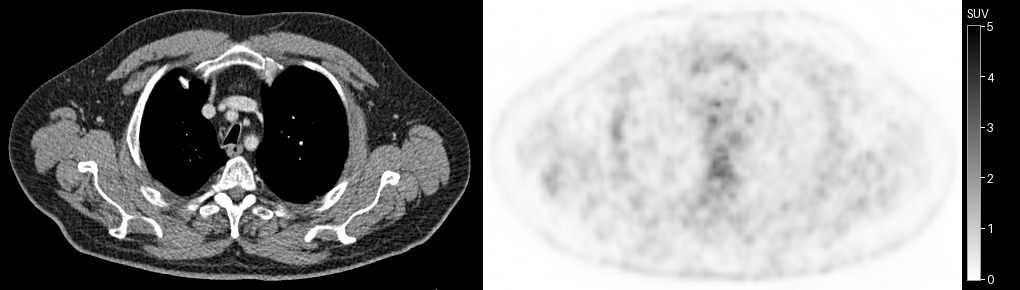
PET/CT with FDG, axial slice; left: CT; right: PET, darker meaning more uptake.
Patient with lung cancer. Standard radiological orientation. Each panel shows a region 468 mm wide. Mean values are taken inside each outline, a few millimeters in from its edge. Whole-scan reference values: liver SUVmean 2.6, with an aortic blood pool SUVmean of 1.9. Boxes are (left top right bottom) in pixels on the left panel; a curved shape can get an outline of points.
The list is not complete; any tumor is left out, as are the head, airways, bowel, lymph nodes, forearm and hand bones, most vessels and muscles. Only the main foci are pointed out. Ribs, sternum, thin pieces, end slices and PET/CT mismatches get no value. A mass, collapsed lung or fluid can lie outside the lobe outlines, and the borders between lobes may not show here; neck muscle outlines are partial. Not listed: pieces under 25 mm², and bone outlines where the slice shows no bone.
Thoracic level.
[{"structure": "left lower lobe", "location": "(264 179 314 202)"}, {"structure": "left upper lobe", "location": "(256 66 346 195)", "uptake": "SUVmean about 0.5, well below the liver"}, {"structure": "right upper lobe", "location": "(139 73 226 195)", "uptake": "SUVmean about 0.5, well below the liver"}, {"structure": "left deep back muscles", "location": "(241 213 275 239)", "uptake": "SUVmean about 0.9"}, {"structure": "right deep back muscles", "location": "(195 211 228 239)", "uptake": "SUVmean about 0.9"}, {"structure": "left scapula", "location": "outline 386,171 398,174 399,179 394,184 386,184 376,203 353,216 346,224 344,231 353,241 344,243 335,231 327,228 306,239 316,225 341,225 354,213 369,206 376,198", "uptake": "SUVmean about 0.7"}, {"structure": "right scapula", "location": "outline 86,161 95,163 97,183 102,192 127,214 138,216 127,222 126,232 122,237 110,233 110,230 121,225 122,214 99,192 94,175 78,169 79,163 and (140 216 161 235)"}, {"structure": "sternum", "location": "(207 45 266 72)"}, {"structure": "vertebrae (parts of two levels)", "location": "(220 157 254 189) and (216 194 229 199) and (244 196 254 199) and outline 218,199 231,200 231,204 236,207 242,205 244,200 254,199 254,202 240,213 235,227 237,236 232,235 229,213 and (200 205 217 215) and (253 207 272 218)", "uptake": "SUVmean about 2.2"}, {"structure": "right ribs", "location": "outline 161,70 140,114 138,164 130,152 127,133 146,86 and (198 184 217 201) and (141 188 166 206) and (188 204 196 209)"}, {"structure": "left ribs", "location": "(306 62 345 102) and (318 182 346 210)"}]